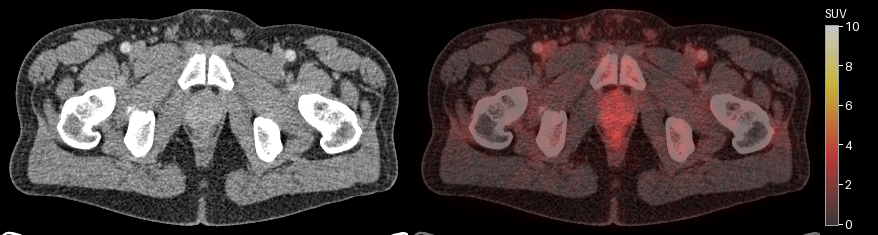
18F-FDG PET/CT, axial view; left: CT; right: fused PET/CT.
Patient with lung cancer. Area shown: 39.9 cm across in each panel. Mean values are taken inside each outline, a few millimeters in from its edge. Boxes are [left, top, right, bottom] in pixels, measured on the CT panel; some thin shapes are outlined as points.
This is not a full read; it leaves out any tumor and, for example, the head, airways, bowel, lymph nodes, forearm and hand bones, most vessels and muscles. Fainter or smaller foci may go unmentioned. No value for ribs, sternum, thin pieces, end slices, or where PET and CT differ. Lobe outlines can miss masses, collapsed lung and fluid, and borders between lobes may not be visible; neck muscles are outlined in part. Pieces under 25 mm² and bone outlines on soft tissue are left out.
Pelvis.
| Structure | Location | Uptake |
|---|---|---|
| left femoral artery | [286, 50, 294, 59] | - |
| right femoral artery | [121, 43, 129, 51] | - |
| right femoral vein | [135, 44, 142, 51] | - |
| left gluteus maximus | [227, 147, 376, 203] | SUVmean about 0.6 |
| right gluteus maximus | [36, 144, 182, 196] | SUVmean about 0.5 |
| left iliopsoas | [300, 63, 331, 91] | SUVmean about 0.7 |
| right iliopsoas | [83, 53, 117, 80] | SUVmean about 0.7 |
| left ischium | [253, 117, 282, 162] | SUVmean about 1.5 |
| left pubic bone | [207, 53, 232, 91] | SUVmean about 2.1 |
| right ischium | [124, 110, 154, 156] | SUVmean about 1.3 |
| right pubic bone | [178, 53, 205, 89] | SUVmean about 1.8 |
| left femur | [298, 93, 360, 152] | SUVmean about 0.7 |
| right femur | [57, 85, 115, 148] | SUVmean about 0.6 |